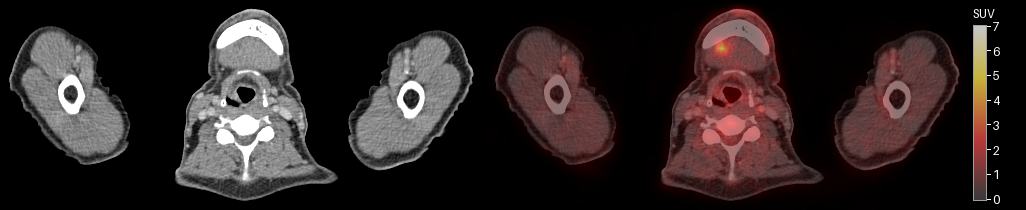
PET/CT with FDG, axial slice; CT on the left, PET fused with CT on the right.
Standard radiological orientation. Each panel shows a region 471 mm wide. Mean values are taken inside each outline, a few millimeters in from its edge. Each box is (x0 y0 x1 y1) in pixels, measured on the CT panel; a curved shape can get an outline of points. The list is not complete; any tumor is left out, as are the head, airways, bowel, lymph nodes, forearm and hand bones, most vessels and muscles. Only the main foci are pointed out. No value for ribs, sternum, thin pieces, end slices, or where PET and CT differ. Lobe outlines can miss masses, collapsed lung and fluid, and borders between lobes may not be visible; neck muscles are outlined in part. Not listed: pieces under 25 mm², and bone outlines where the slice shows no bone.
Level of the middle cervical spine.
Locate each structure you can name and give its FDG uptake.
| Structure | Location | Uptake |
|---|---|---|
| left paraspinal muscles (part) | (254 150 273 172) | mean SUV 1.1 |
| right paraspinal muscles (part) | (213 153 233 171) | mean SUV 0.9 |
| left humerus | (397 82 423 119) | mean SUV 0.6 |
| right humerus | (59 76 84 114) | mean SUV 0.6 |
| cervical vertebrae (parts of two levels) | (214 115 258 134) and (257 127 273 139) and (217 129 232 139) and (260 136 272 140) and (217 138 232 143) and (239 140 256 163) and (244 172 247 179) | mean SUV 2.1 |
Focal uptake at the level of the middle of the neck, over 4 cm in front of the spine, near the midline, at (230 42 241 52): SUV up to 4.6 here.